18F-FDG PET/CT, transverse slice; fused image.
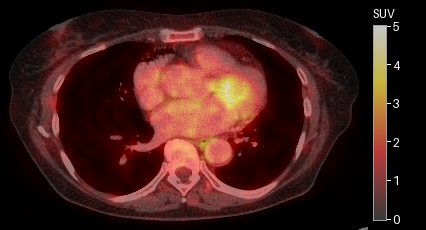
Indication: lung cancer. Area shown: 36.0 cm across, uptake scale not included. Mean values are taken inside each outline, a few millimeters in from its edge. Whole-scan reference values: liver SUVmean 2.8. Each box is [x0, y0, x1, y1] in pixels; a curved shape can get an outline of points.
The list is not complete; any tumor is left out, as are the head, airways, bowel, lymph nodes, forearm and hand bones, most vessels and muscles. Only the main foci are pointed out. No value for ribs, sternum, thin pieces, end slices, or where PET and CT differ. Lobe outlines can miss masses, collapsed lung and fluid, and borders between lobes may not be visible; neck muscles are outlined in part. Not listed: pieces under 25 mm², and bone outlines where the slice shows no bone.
Thoracic level.
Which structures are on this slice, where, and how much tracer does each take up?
| Structure | Location | Uptake |
|---|---|---|
| left lower lobe | [216, 108, 302, 189] | SUVmean 0.6, well below the liver |
| right lower lobe | [60, 119, 162, 193] | SUVmean 0.6, well below the liver |
| right middle lobe | [57, 42, 161, 122] | SUVmean 0.4, well below the liver |
| left upper lobe | outline 233,36 270,48 289,63 299,79 302,107 262,113 270,101 267,73 259,57 | SUVmean 0.3, well below the liver |
| myocardium | outline 234,62 253,63 266,74 269,83 266,104 261,112 242,124 233,122 233,117 256,98 253,77 239,72 222,84 206,79 206,74 | SUVmean 1.8, below the liver |
| left atrium | [154, 97, 232, 136] | SUVmean 2.1, below the liver |
| right atrium | [131, 63, 164, 110] | SUVmean 1.9, below the liver |
| left ventricle | [202, 73, 255, 116] | SUVmean 3.2, similar to the liver |
| right ventricle | [176, 45, 236, 73] | SUVmean 1.4, below the liver |
| aorta | [165, 73, 196, 96] and [205, 139, 232, 164] | SUVmean 2.0, below the liver |
| left deep back muscles | [190, 187, 229, 206] | SUVmean 0.9 |
| right deep back muscles | [145, 187, 179, 204] | SUVmean 0.8 |
| right scapula | [39, 127, 46, 135] | - |
| sternum | [164, 29, 198, 41] | - |
| vertebrae (parts of two levels) | [165, 139, 199, 179] and [170, 179, 198, 195] | - |
| right ribs | [80, 47, 104, 56] and [54, 76, 62, 90] and [53, 114, 58, 133] and [62, 153, 76, 179] and outline 164,163 167,167 166,174 151,191 124,201 113,199 127,196 145,187 156,177 | - |
| left ribs | [253, 39, 273, 47] and [297, 68, 307, 84] and [303, 99, 310, 115] and [296, 133, 304, 158] and outline 202,163 217,180 236,190 253,191 275,184 267,192 253,198 233,195 211,184 200,170 | - |